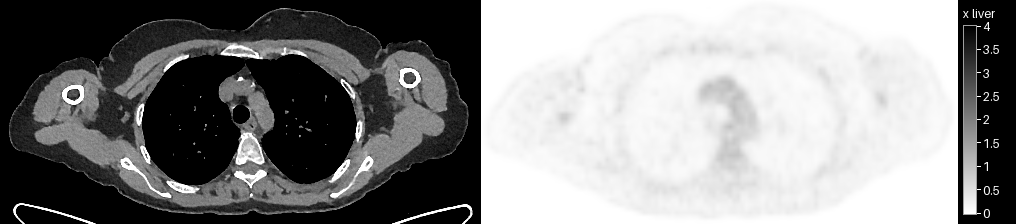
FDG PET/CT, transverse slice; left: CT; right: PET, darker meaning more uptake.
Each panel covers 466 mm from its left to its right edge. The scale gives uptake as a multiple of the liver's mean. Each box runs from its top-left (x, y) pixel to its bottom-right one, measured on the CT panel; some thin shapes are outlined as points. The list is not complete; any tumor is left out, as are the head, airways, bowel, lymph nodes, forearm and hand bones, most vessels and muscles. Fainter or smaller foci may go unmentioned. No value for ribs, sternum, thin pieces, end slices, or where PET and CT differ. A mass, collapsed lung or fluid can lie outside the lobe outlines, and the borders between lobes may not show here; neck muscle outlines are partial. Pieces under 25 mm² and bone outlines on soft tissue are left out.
Thoracic level.
The left lower lobe is at (263, 146) to (344, 183), mean uptake 0.1 times the liver's. The right lower lobe is at (194, 161) to (228, 184). Left upper lobe, (246, 55) to (356, 158), mean uptake 0.1 times the liver's. The right upper lobe is at (142, 55) to (244, 184), mean uptake 0.1 times the liver's. The aorta is at (257, 104) to (273, 128). Left deep back muscles, (255, 179) to (281, 196), mean uptake 0.4 times the liver's. The right deep back muscles are at (218, 179) to (247, 198), mean uptake 0.4 times the liver's. Left humerus (400, 67) to (420, 86): mean uptake 0.3 times the liver's. The right humerus is at (62, 84) to (82, 103), mean uptake 0.3 times the liver's. Left scapula: (332, 156) to (373, 197). The right scapula is at (120, 158) to (170, 197). The sternum is at (222, 44) to (258, 57). The vertebra is at (236, 135) to (264, 164) and (234, 172) to (265, 188), mean uptake 0.8 times the liver's. Right ribs: (165, 54) to (187, 69) and (136, 104) to (143, 124) and (141, 147) to (149, 163) and (167, 181) to (197, 192). Left ribs: (282, 48) to (304, 55) and (341, 79) to (354, 98) and (356, 120) to (361, 139) and (330, 159) to (349, 181).